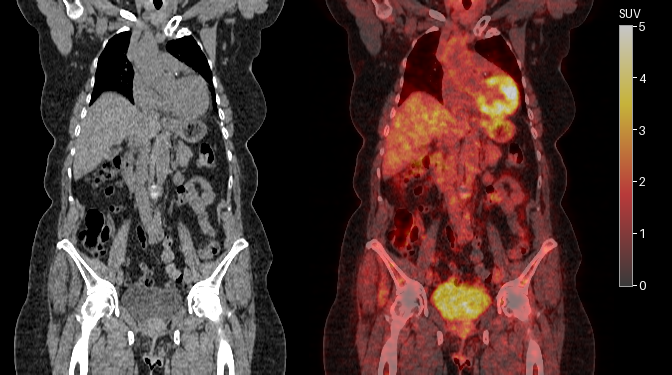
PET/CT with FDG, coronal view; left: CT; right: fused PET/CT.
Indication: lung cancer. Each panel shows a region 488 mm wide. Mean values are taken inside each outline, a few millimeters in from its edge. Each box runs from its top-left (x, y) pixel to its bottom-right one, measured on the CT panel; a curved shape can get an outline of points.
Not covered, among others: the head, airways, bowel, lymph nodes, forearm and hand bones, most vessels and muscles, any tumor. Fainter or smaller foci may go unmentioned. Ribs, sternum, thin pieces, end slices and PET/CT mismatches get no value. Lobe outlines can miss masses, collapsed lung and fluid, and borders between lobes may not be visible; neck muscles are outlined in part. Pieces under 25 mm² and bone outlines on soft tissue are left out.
The plane lies in the middle of the trunk.
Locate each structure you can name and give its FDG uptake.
Urinary bladder (121, 287) to (180, 320): peak SUV 4.9 in this picture. Gallbladder: (105, 148) to (120, 158). Liver, (73, 94) to (159, 179), SUVmean 2.3. Right lower lobe: outline (98, 86) (100, 88) (101, 86) (103, 86) (104, 88) (108, 88) (108, 91) (103, 91) (102, 93) (96, 96) (92, 102) (90, 102) (91, 94) (95, 93). The right middle lobe is at (93, 73) to (133, 102), SUVmean 0.7. Left upper lobe, (167, 36) to (212, 83) and (211, 88) to (216, 110), SUVmean 0.6. Right upper lobe, (95, 32) to (132, 74), SUVmean 0.6. The pancreas is at (176, 142) to (192, 166), SUVmean 1.8. The stomach is at (170, 120) to (206, 141), SUVmean 2.4. The left thyroid lobe is at (156, 2) to (167, 23), SUVmean 1.5. Right thyroid lobe, (144, 0) to (155, 23), SUVmean 1.7. Myocardium outline (181, 75) (197, 75) (206, 86) (208, 104) (206, 110) (200, 115) (182, 117) (181, 115) (173, 115) (165, 108) (164, 99) (172, 109) (179, 112) (195, 112) (203, 104) (203, 94) (201, 93) (199, 82) (195, 80) (176, 81) (175, 79): SUVmean 3.8. Right atrium (132, 75) to (162, 110): SUVmean 1.4. The left ventricle is at (163, 81) to (202, 111), SUVmean 2.9. The aorta is at (135, 41) to (169, 89) and (154, 135) to (169, 183) and (154, 212) to (160, 224), SUVmean 1.6. The left common iliac artery is at (156, 229) to (163, 239). Left iliac artery: (184, 268) to (188, 273). Right common iliac artery: (149, 234) to (155, 243). The right iliac artery is at (117, 268) to (122, 275). Left iliac vein: (184, 274) to (191, 284). Right iliac vein: (115, 274) to (122, 284). The inferior vena cava is at (135, 139) to (151, 228) and (142, 111) to (157, 121), SUVmean 1.7. The portal and splenic vein is at (128, 137) to (136, 143). The pulmonary artery is at (159, 52) to (177, 70), SUVmean 1.4. Left gluteus medius, (235, 257) to (249, 293), SUVmean 0.9. The right gluteus medius is at (48, 259) to (66, 301), SUVmean 1.2. Left gluteus minimus (224, 257) to (240, 299): SUVmean 0.9. Right gluteus minimus, (63, 253) to (80, 299), SUVmean 1.6. The left iliopsoas is at outline (180, 227) (183, 227) (187, 232) (199, 262) (214, 261) (228, 249) (227, 256) (202, 280) (193, 280) (191, 278) (184, 258) (184, 251) (182, 250), SUVmean 0.9. Right iliopsoas outline (123, 225) (126, 227) (125, 250) (123, 251) (122, 261) (109, 282) (91, 269) (81, 258) (81, 253) (102, 262) (108, 261) (113, 242): SUVmean 0.9. The left ilium and acetabulum are at outline (238, 238) (244, 238) (245, 241) (247, 242) (247, 245) (245, 246) (243, 246) (242, 248) (240, 249) (240, 250) (238, 250) (237, 252) (236, 252) (235, 254) (233, 255) (233, 258) (231, 258) (230, 259) (230, 261) (228, 262) (228, 265) (223, 275) (222, 275) (220, 277) (220, 280) (219, 281) (219, 284) (218, 285) (218, 288) (217, 289) (217, 293) (213, 293) (212, 291) (203, 291) (202, 293) (199, 293) (197, 297) (196, 297) (195, 299) (192, 299) (191, 300) (191, 303) (190, 305) (192, 306) (193, 308) (192, 306) (191, 307) (191, 312) (188, 312) (188, 302) (187, 301) (187, 296) (189, 292) (191, 290) (193, 285) (194, 285) (195, 283) (197, 283) (198, 281) (202, 281) (203, 279) (206, 279) (207, 277) (209, 277) (212, 275) (213, 272) (215, 271) (215, 268) (217, 267) (218, 264) (219, 264) (220, 262) (223, 261) (224, 259) (225, 259) (226, 257) (228, 256) (229, 254) (229, 251) (231, 250) (231, 247) (234, 245) (234, 242) (235, 240) (237, 240), SUVmean 1.4. Left inferior pubic (ischiopubic) ramus and ischium at (173, 330) to (179, 344). Right ilium and acetabulum outline (63, 238) (67, 238) (75, 252) (78, 253) (78, 256) (96, 276) (101, 277) (112, 285) (116, 294) (118, 316) (116, 316) (113, 308) (112, 310) (108, 297) (99, 293) (88, 295) (87, 285) (81, 275) (79, 266) (64, 248) (57, 246) (58, 242): SUVmean 1.4. Right inferior pubic (ischiopubic) ramus and ischium: (127, 332) to (133, 344). Left clavicle (165, 15) to (180, 35): SUVmean 0.8. Right clavicle: (120, 11) to (135, 20). Left femur, (193, 292) to (221, 321) and (217, 328) to (233, 374), SUVmean 0.9. The right femur is at (68, 292) to (113, 374), SUVmean 0.9. Right humerus (63, 0) to (82, 18): SUVmean 0.9. Vertebra at (151, 193) to (156, 198). The right ribs are at (116, 26) to (128, 33) and (103, 39) to (106, 46) and (93, 58) to (96, 66) and (91, 77) to (94, 85) and (86, 94) to (90, 102) and (81, 109) to (85, 117) and (74, 124) to (78, 134) and (71, 148) to (73, 155) and (68, 167) to (70, 175) and (69, 197) to (71, 200). Left ribs: (181, 28) to (190, 35) and (197, 41) to (202, 50) and (208, 60) to (211, 68) and (213, 77) to (216, 87) and (215, 96) to (218, 104) and (218, 109) to (223, 117) and (222, 127) to (227, 138) and (228, 150) to (230, 158) and (229, 176) to (231, 186).
On PET there is increased uptake at (131, 302) to (139, 310), (139, 291) to (153, 303) and (143, 302) to (167, 314), in or next to the urinary bladder (brightest of these: peak SUV 4.9 in this picture).